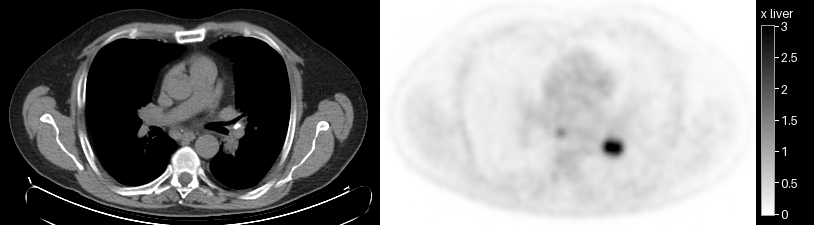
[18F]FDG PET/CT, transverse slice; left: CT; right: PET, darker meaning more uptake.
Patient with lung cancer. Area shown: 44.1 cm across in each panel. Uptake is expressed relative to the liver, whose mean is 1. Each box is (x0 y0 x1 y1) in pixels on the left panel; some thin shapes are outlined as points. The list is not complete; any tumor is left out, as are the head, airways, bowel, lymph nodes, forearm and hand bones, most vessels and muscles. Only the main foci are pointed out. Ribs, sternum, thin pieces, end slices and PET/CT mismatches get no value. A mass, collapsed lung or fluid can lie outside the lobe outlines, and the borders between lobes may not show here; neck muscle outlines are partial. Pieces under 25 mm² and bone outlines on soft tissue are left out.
Chest.
Lower lobe of the left lung, (210 129 283 188), about 0.4 x liver. Lower lobe of the right lung, (93 129 175 186), about 0.3 x liver. Middle lobe of the right lung (87 71 152 129): about 0.2 x liver. Upper lobe of the left lung, (211 37 289 137), about 0.2 x liver. Upper lobe of the right lung, (89 39 183 88) and (91 128 101 134), about 0.2 x liver. Right atrium at (164 73 170 81). Aorta (194 134 219 157) and (166 78 191 98): about 0.7 x liver. Pulmonary artery outline 193,56 206,57 212,64 214,78 208,101 180,120 149,125 150,120 160,120 192,96 194,86 185,62 and (234 129 242 137): about 0.7 x liver. Left paraspinal muscles (188 190 218 204): about 0.5 x liver. Right paraspinal muscles, (149 189 177 203), about 0.4 x liver. The left scapula is at outline 321,121 326,122 328,127 318,132 312,151 293,169 289,180 276,185 311,150 316,134 316,127. The right scapula is at outline 45,114 49,114 52,117 58,130 60,143 76,159 82,168 78,166 73,158 58,143 55,127 41,120 41,117. The sternum is at (176 29 204 42). Vertebrae (parts of two levels) at (182 148 198 167) and (171 166 197 186) and (156 186 168 193) and (178 188 191 197). Right ribs: (103 35 116 45) and (78 76 85 105) and (81 136 96 170) and outline 169,166 171,167 170,175 153,191 149,193 121,193 126,191 124,189 137,188 151,183 161,176. Left ribs: (269 41 279 51) and (282 113 294 161) and (199 169 215 187) and (242 184 269 198).
Focal uptake in the left lung field, in or next to the lower lobe of the left lung, at (222 138 243 156): peak above the display maximum of 3 x liver.